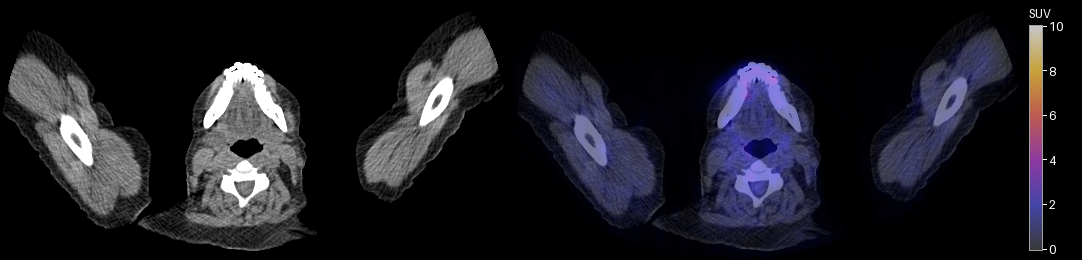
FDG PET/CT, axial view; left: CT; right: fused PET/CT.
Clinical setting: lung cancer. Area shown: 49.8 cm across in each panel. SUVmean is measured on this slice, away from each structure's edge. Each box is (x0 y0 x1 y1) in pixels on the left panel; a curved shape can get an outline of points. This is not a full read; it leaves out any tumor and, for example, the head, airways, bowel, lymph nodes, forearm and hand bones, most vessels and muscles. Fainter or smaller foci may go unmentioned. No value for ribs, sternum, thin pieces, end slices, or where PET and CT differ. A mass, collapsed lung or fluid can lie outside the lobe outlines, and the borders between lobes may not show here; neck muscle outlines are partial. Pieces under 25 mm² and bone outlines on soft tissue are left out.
Level of the middle cervical spine.
| Structure | Location | Uptake |
|---|---|---|
| left humerus | (419 79 451 126) | SUVmean 0.9 |
| right humerus | (61 117 93 166) | SUVmean 0.9 |
| cervical vertebrae (parts of two levels) | (237 160 251 170) and outline 254,168 257,174 265,174 268,182 241,207 237,195 224,190 223,175 231,176 232,172 228,169 234,169 238,174 248,174 | - |
There is a focus of increased uptake at the level of the middle of the neck, over 4 cm in front of the spine (peak SUV 3.4 in this picture), at (255 75 262 82).